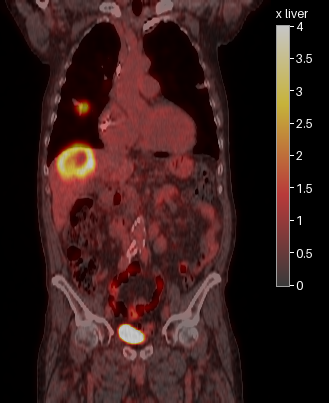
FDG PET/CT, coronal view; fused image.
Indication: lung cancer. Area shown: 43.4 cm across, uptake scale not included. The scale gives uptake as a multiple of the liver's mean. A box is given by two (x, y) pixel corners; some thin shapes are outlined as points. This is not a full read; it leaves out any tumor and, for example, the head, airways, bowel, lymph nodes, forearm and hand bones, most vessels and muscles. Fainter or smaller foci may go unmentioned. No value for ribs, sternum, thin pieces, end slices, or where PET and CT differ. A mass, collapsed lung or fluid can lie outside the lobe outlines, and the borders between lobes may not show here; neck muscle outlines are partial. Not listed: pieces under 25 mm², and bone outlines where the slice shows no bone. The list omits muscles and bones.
The plane lies in the middle of the trunk.
| Structure | Location | Uptake |
|---|---|---|
| bladder | (117, 325)-(145, 343) | peak above the display maximum of 4 x liver |
| gallbladder | (82, 181)-(99, 196) | - |
| liver | outline (51, 162) (52, 174) (55, 175) (55, 180) (58, 184) (74, 184) (75, 187) (85, 184) (82, 193) (72, 203) (66, 216) (66, 221) (60, 230) (57, 230) (53, 221) (53, 191) (51, 190) (49, 177) and (97, 150)-(132, 180) | mean uptake on this slice 0.9 times the whole liver's mean |
| lower lobe of the left lung | (193, 150)-(205, 152) and (157, 153)-(166, 155) and (212, 153)-(218, 158) | - |
| lower lobe of the right lung | (47, 122)-(100, 165) | about 0.2 x liver |
| middle lobe of the right lung | (56, 97)-(105, 136) | about 0.3 x liver |
| upper lobe of the left lung | (144, 22)-(218, 152) | about 0.2 x liver |
| upper lobe of the right lung | (61, 25)-(119, 99) | about 0.2 x liver |
| pancreas | (122, 191)-(135, 215) and (149, 169)-(165, 180) | about 0.7 x liver |
| stomach with its contents | (166, 156)-(192, 177) | about 0.9 x liver |
| left lobe of the thyroid | (135, 9)-(147, 27) | - |
| right lobe of the thyroid | (128, 9)-(134, 24) | - |
| heart muscle | outline (153, 103) (173, 103) (174, 106) (178, 106) (192, 119) (196, 128) (196, 136) (194, 146) (191, 149) (186, 149) (185, 152) (168, 152) (167, 149) (152, 149) (151, 146) (144, 146) (138, 125) (143, 128) (155, 144) (162, 144) (163, 147) (188, 147) (192, 140) (190, 125) (184, 118) (177, 115) (177, 112) (172, 111) (171, 108) (151, 111) (149, 106) (152, 106) | about 0.8 x liver |
| right atrium | (99, 103)-(137, 146) | about 0.9 x liver |
| left ventricle | (138, 109)-(191, 146) | about 0.8 x liver |
| aorta | (116, 56)-(149, 118) and (131, 216)-(145, 246) | about 0.8 x liver |
| left common iliac artery | (139, 244)-(146, 261) | - |
| left iliac artery | (163, 306)-(167, 311) | - |
| right iliac artery | (118, 244)-(137, 268) and (105, 306)-(109, 311) | about 0.8 x liver |
| left external iliac or femoral vein | (161, 309)-(167, 321) | - |
| right external iliac or femoral vein | (105, 312)-(110, 321) | - |
| IVC | (109, 147)-(126, 155) and (122, 234)-(129, 246) | - |
| portal or splenic vein | (123, 184)-(135, 196) and (101, 175)-(108, 180) and (146, 178)-(153, 183) | - |
| pulmonary artery | (138, 75)-(158, 96) | about 0.8 x liver |
Increased uptake in the chest, right of the midline, next to the lower lobe of the right lung covers (56, 141)-(94, 177) (peak above the display maximum of 4 x liver). Focal uptake in the right lung field, in or next to the middle lobe of the right lung, at (75, 100)-(89, 115): up to 3.2 x liver.